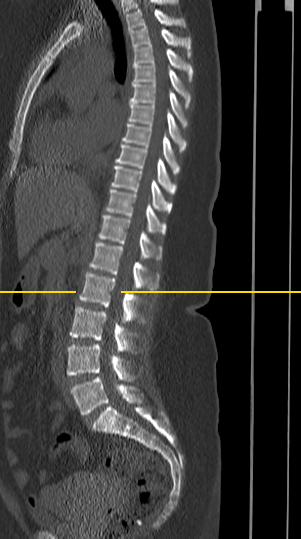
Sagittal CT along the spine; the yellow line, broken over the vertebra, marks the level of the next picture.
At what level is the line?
The slice is at L2.
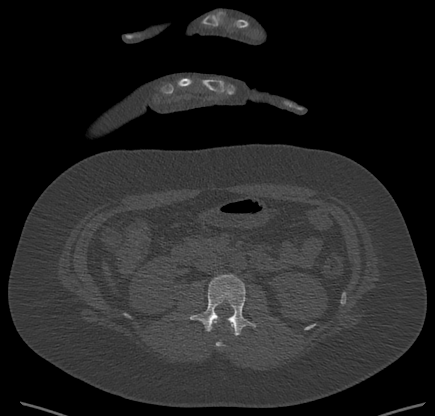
CT, axial slice, bone window.
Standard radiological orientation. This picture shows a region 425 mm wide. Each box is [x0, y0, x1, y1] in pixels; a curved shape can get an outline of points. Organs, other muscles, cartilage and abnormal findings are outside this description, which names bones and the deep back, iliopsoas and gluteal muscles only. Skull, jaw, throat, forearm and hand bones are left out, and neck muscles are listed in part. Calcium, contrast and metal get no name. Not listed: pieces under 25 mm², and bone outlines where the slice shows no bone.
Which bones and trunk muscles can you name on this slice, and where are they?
Part of L1: [216, 341, 221, 346]. L2 vertebra at [190, 274, 255, 335]. The left deep back muscles are at [228, 327, 295, 367]. Right deep back muscles at [147, 322, 214, 360]. Left psoas at [247, 285, 266, 317]. Right psoas at [181, 282, 204, 310]. Left ribs at [341, 293, 344, 304] and [304, 324, 315, 329].